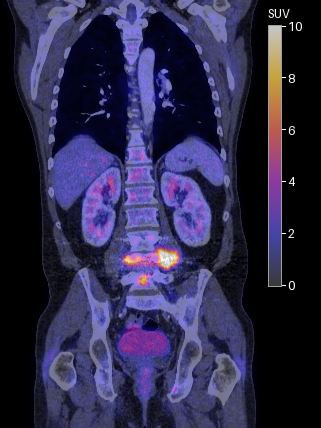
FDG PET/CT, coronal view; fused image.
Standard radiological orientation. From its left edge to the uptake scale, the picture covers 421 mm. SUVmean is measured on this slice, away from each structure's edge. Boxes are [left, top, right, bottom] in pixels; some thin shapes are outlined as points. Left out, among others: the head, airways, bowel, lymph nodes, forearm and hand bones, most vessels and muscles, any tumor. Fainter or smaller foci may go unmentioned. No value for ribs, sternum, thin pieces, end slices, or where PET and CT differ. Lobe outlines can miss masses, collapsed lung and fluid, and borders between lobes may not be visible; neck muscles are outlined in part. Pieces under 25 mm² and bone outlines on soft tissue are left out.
The plane lies in the back part of the trunk.
The left adrenal gland is at [160, 163, 163, 169]. Right adrenal gland at [114, 161, 117, 165]. The urinary bladder is at [120, 342, 167, 363], peak SUV 4.1 in this picture. The left kidney is at [161, 172, 210, 246], SUVmean 2.5. The right kidney is at [81, 167, 119, 246], SUVmean 2.7. Liver [53, 135, 113, 209]: SUVmean 2.0. The left lower lobe is at [153, 71, 219, 160] and [153, 62, 166, 77], SUVmean 0.5. Right lower lobe [52, 64, 126, 160]: SUVmean 0.6. The left upper lobe is at [144, 12, 210, 101], SUVmean 0.5. The right upper lobe is at [57, 15, 122, 104], SUVmean 0.5. Spleen, [165, 137, 223, 185], SUVmean 2.0. Aorta [137, 48, 154, 126]: SUVmean 1.8. Pulmonary artery: [165, 78, 170, 86]. The right deep back muscles are at [113, 0, 119, 1]. Left gluteus medius, [202, 277, 241, 355], SUVmean 0.9. Right gluteus medius [51, 275, 84, 353]: SUVmean 0.9. Left gluteus minimus at [200, 324, 214, 351]. Right gluteus minimus at [73, 314, 91, 351]. Left psoas outline 160,206 163,208 168,229 180,251 174,246 166,246 160,242 161,221 158,216: SUVmean 1.2. The left iliacus is at [182, 281, 193, 291]. The right psoas is at [106, 210, 124, 275], SUVmean 1.0. Right iliacus: [92, 277, 105, 298]. The left hip bone is at outline 203,268 207,269 211,274 203,289 199,308 197,309 197,331 195,333 200,342 201,355 191,371 192,381 188,392 180,400 170,401 167,398 167,393 174,385 179,352 186,336 186,331 179,325 179,307 184,296 188,298 195,295 198,289 200,269, SUVmean 1.3. Right hip bone, outline 84,267 87,271 91,295 99,302 105,302 107,307 108,323 105,327 105,343 110,357 111,385 116,394 113,400 106,400 98,393 94,378 96,366 88,351 90,337 92,336 92,307 78,274 78,270, SUVmean 1.3. Sacrum [126, 294, 180, 317]: SUVmean 1.9. Left clavicle at [178, 0, 193, 8]. Right clavicle at [56, 0, 84, 6]. The left femur is at [207, 354, 239, 404], SUVmean 0.5. Right femur, [49, 351, 75, 390], SUVmean 0.6. The left humerus is at [212, 0, 228, 13], SUVmean 0.5. The left scapula is at [187, 1, 225, 42] and [226, 65, 233, 89], SUVmean 1.2. The right scapula is at outline 57,2 62,5 72,3 76,7 75,13 63,21 51,37 37,79 36,94 32,98 31,72 37,55 38,41 49,24 48,13, SUVmean 1.2. Vertebrae (parts of 14 levels), [118, 0, 143, 8] and [110, 7, 125, 17] and [135, 7, 147, 23] and [120, 20, 126, 21] and [123, 24, 141, 38] and [123, 41, 140, 53] and [125, 56, 136, 64] and [132, 125, 138, 126] and [128, 129, 142, 145] and [126, 146, 149, 162] and [125, 166, 153, 183] and [124, 187, 156, 203] and [125, 207, 158, 227] and [127, 231, 158, 250] and [124, 253, 163, 261] and [120, 270, 172, 290], SUVmean 2.4 away from the focus. The right ribs are at [104, 7, 111, 13] and [79, 19, 89, 29] and [116, 19, 120, 28] and [64, 47, 70, 57] and [59, 67, 62, 77] and [53, 86, 58, 93] and [51, 99, 56, 109] and [49, 116, 55, 126] and [48, 134, 54, 143] and [48, 157, 52, 169] and [48, 187, 53, 196] and [56, 221, 59, 227]. The left ribs are at [148, 8, 154, 12] and [142, 20, 146, 26] and [177, 24, 186, 31] and [196, 45, 200, 53] and [203, 62, 208, 71] and [208, 78, 213, 85] and [212, 91, 217, 100] and [214, 107, 219, 116] and [217, 126, 221, 135] and [221, 148, 225, 160] and [225, 176, 228, 186] and [223, 212, 227, 220].
On PET there is increased uptake at [123, 346, 132, 350], [128, 334, 136, 343] and [145, 341, 150, 348], in or next to the urinary bladder (highest among them: peak SUV 4.5 in this picture). Increased uptake in or close to the left kidney lies at [170, 182, 175, 188]; peak SUV 4.6 in this picture. Increased uptake in or close to the right kidney lies at [90, 226, 92, 228], [98, 232, 101, 234] and [108, 177, 112, 186]; highest among them: peak SUV 5.1 in this picture.
An area of increased uptake lies in the abdomen, left of the midline, next to the left psoas, covering [123, 247, 178, 269]; peak above SUV 10, the top of the scale. There is a focus of increased uptake in the spine (peak SUV 8.7 in this picture), at [137, 274, 148, 285].